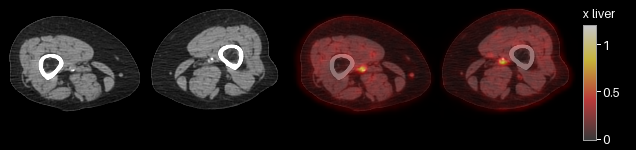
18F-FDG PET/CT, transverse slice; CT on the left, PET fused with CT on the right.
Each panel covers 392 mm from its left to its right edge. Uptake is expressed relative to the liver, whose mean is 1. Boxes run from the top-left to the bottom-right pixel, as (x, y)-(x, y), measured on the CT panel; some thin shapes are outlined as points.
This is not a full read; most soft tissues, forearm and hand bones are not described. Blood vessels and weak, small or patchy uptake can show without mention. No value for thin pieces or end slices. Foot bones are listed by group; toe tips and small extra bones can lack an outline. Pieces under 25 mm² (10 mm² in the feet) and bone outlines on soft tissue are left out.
Thigh level.
On this slice:
Left femur: (218, 44)-(242, 69); mean uptake 0.1 times the liver's
Right femur: (38, 54)-(62, 79); mean uptake 0.1 times the liver's